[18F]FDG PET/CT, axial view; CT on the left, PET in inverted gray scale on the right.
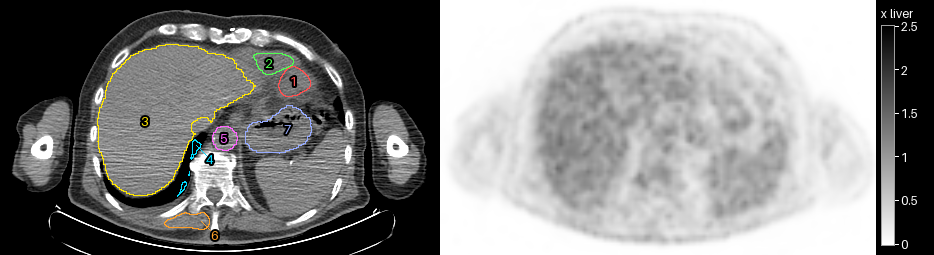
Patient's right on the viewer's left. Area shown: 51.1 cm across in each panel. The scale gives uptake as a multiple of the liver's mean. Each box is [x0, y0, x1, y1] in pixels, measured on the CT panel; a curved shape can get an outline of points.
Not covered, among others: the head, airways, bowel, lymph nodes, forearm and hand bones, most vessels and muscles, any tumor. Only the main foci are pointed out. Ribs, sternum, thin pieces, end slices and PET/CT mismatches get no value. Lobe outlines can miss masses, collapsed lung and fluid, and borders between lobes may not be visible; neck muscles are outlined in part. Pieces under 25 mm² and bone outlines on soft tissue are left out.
The slice passes through the abdomen.
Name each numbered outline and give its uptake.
1: heart muscle
2: right ventricle
3: liver, here 1.0 times the whole liver's mean
4: lower lobe of the right lung
5: aorta, about 0.9 x liver
6: right paraspinal muscles, about 0.4 x liver
7: stomach with its contents, about 0.7 x liver
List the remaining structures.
Upper lobe of the left lung: [336, 101, 341, 108]
Spleen: [254, 128, 342, 216]; about 0.8 x liver
IVC: [192, 118, 210, 131]
Left paraspinal muscles: [220, 211, 271, 231]; about 0.4 x liver
Left humerus: [387, 135, 407, 157]; about 0.3 x liver
Right humerus: [31, 135, 52, 159]; about 0.2 x liver
Sternum: [215, 33, 239, 43]
Vertebrae (parts of two levels): [189, 153, 239, 212] and [211, 212, 217, 231]; about 0.9 x liver
Right ribs: [112, 50, 126, 68] and [95, 89, 102, 103] and [91, 127, 95, 141] and [93, 157, 100, 176] and [162, 193, 194, 216] and [106, 194, 120, 209]
Left ribs: [326, 67, 341, 88] and [345, 111, 352, 130] and [345, 146, 350, 163] and [331, 179, 340, 199] and [234, 187, 249, 208] and [287, 210, 315, 225]